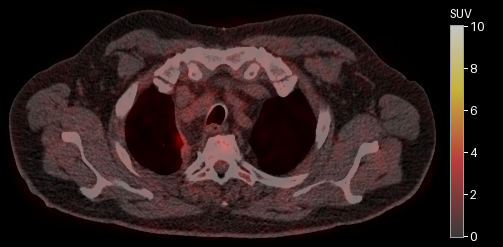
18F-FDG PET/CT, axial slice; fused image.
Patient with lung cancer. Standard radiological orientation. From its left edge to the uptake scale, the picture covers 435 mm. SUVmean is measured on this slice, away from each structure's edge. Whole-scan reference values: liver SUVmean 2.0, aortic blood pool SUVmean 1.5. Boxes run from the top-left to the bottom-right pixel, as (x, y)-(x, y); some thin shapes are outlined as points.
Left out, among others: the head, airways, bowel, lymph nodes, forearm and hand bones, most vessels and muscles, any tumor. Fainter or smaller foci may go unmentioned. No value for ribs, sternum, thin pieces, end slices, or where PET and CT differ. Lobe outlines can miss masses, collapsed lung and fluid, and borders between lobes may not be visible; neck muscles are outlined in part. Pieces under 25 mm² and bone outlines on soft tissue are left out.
The slice passes through the thoracic inlet.
On this slice:
Left upper lobe: (250, 92)-(313, 172); SUVmean 0.5, well below the liver
Right upper lobe: (127, 90)-(181, 174); SUVmean 0.5, well below the liver
Left deep back muscles: (227, 181)-(260, 206); SUVmean 0.7
Right deep back muscles: (181, 181)-(216, 205); SUVmean 0.9
Left clavicle: (244, 63)-(260, 78)
Right clavicle: (187, 63)-(201, 79)
Left scapula: outline (374, 141) (377, 150) (360, 159) (350, 181) (351, 192) (360, 196) (360, 200) (349, 202) (337, 185) (327, 182) (289, 199) (323, 178) (341, 180) (353, 165) (360, 146); SUVmean 0.8
Right scapula: outline (64, 132) (75, 132) (79, 136) (86, 160) (105, 179) (121, 178) (150, 191) (151, 197) (120, 185) (107, 185) (92, 197) (86, 195) (81, 189) (91, 188) (97, 181) (96, 176) (83, 160) (79, 148) (63, 139); SUVmean 0.9
Sternum: (192, 47)-(255, 69)
Vertebrae (parts of two levels): (204, 135)-(238, 160) and (190, 160)-(220, 183) and (225, 161)-(253, 183); SUVmean 1.6
Right ribs: (154, 55)-(180, 92) and (116, 86)-(135, 117) and (116, 144)-(134, 171) and (186, 153)-(203, 176)
Left ribs: (265, 54)-(296, 96) and (315, 112)-(329, 147) and outline (240, 155) (244, 162) (269, 176) (279, 179) (305, 176) (293, 185) (268, 184) (257, 180) (240, 164)
A focus of increased uptake lies in the chest, right of the midline, next to the right upper lobe, at (177, 135)-(183, 148); peak SUV 3.3 in this picture.